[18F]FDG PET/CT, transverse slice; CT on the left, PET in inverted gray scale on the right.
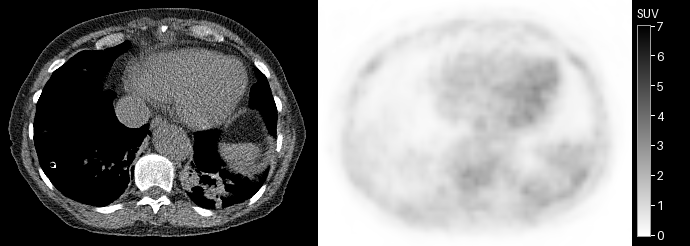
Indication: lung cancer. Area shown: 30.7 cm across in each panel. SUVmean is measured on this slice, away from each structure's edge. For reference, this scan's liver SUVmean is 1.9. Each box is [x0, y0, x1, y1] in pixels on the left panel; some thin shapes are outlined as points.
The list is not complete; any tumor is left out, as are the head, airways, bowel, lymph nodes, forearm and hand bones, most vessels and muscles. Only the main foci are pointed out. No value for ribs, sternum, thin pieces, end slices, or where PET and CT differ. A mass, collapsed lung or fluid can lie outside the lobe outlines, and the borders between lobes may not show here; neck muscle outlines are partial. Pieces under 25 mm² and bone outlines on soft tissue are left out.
Lower chest and upper abdomen.
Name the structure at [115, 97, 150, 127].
Inferior vena cava, SUVmean 1.0, below the liver.
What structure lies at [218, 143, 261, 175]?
Spleen, SUVmean 1.6, below the liver.
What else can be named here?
Vertebra: [135, 156, 173, 190] and [138, 197, 168, 212]; SUVmean 2.2
Right deep back muscles: [106, 208, 151, 224]; SUVmean 1.1
Left ribs: [254, 60, 268, 76] and [274, 96, 281, 108] and [277, 134, 282, 150] and [251, 185, 265, 202] and [194, 206, 211, 215]
Right atrium: [131, 80, 145, 93]
Myocardium: [177, 57, 247, 127]; SUVmean 2.0, similar to the liver
Left deep back muscles: [160, 206, 207, 225]; SUVmean 0.9
Right ribs: [49, 59, 64, 71] and [34, 89, 40, 101] and [29, 123, 33, 138] and [38, 168, 51, 188] and [95, 205, 121, 212]
Right lower lobe: [34, 91, 150, 205]; SUVmean 0.6, well below the liver
Left lower lobe: outline 215,129 214,152 221,163 219,168 261,185 244,201 227,207 220,207 220,197 226,198 233,193 225,189 223,181 231,185 235,183 229,178 223,179 218,170 197,172 194,161 195,132 and [189, 186, 214, 207] and [265, 114, 276, 133] and [200, 175, 215, 185]; SUVmean 1.0, below the liver
Left upper lobe: [251, 76, 276, 116]
Right middle lobe: [37, 42, 128, 107]; SUVmean 0.3, well below the liver
Aorta: [152, 123, 191, 159]; SUVmean 1.4, below the liver
Right ventricle: [143, 49, 224, 101]; SUVmean 1.4, below the liver
Left ventricle: [202, 65, 239, 107]; SUVmean 2.5, above the liver